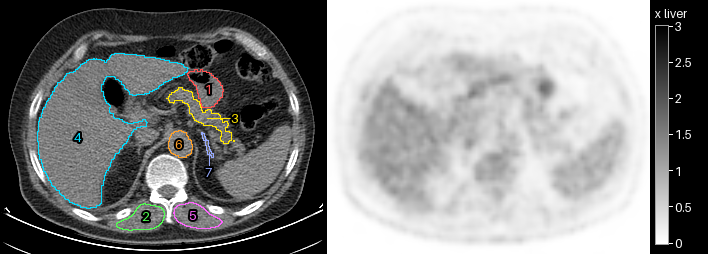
[18F]FDG PET/CT, transverse slice; left: CT; right: PET, darker meaning more uptake.
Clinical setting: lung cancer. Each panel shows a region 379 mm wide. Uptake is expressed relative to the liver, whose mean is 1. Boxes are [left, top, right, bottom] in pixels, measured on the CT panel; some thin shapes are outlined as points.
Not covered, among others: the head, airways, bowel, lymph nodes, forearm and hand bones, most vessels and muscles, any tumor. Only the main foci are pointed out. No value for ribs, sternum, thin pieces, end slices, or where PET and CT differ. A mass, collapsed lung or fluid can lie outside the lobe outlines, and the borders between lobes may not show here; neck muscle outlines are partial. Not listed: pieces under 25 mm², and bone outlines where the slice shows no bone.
The slice passes through the abdomen.
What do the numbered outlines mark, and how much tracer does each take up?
1: stomach, mean uptake 0.8 times the liver's
2: right deep back muscles, mean uptake 0.3 times the liver's
3: pancreas, mean uptake 0.8 times the liver's
4: liver, mean uptake on this slice 1.0 times the whole liver's mean
5: left deep back muscles, mean uptake 0.3 times the liver's
6: aorta, mean uptake 0.8 times the liver's
7: left adrenal gland
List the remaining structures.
Right adrenal gland: [127, 141, 145, 154]
Spleen: [216, 124, 291, 198]; mean uptake 0.8 times the liver's
Inferior vena cava: [134, 127, 158, 144]; mean uptake 0.9 times the liver's
Portal and splenic vein: [130, 109, 151, 121] and [210, 132, 219, 140]
Vertebrae (parts of two levels): [146, 155, 185, 198] and outline 176,197 186,198 175,202 171,206 169,222 166,219 168,213 165,206 151,200 164,199 168,201
Right ribs: [30, 93, 40, 116] and [30, 153, 43, 180] and [73, 209, 97, 220] and [117, 209, 130, 218]
Left ribs: [290, 93, 298, 112] and [286, 150, 297, 174] and [235, 201, 262, 215] and [208, 206, 223, 213]